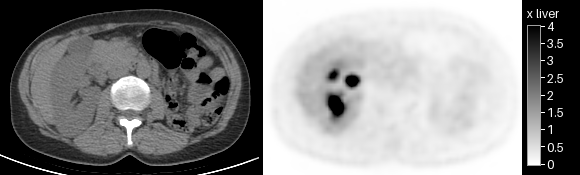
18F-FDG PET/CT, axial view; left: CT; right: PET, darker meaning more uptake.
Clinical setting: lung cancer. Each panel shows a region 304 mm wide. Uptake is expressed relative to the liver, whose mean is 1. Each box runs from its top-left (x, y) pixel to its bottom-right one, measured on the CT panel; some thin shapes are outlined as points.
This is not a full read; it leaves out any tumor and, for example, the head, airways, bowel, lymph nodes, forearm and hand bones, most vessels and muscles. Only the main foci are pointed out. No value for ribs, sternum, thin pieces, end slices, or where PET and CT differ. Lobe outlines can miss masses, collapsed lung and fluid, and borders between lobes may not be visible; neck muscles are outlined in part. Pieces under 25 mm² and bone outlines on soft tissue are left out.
The slice passes through the abdomen.
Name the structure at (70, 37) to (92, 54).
Gallbladder, mean uptake 0.8 times the liver's.
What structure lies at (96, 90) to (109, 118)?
Right psoas, mean uptake 0.4 times the liver's.
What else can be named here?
Vertebrae (parts of two levels): (111, 76) to (148, 94) and (120, 120) to (140, 143)
Inferior vena cava: (109, 64) to (128, 77)
Aorta: (135, 60) to (151, 77)
Pancreas: (98, 42) to (129, 64); mean uptake 0.7 times the liver's
Right kidney: (52, 60) to (92, 120); mean uptake 2.2 times the liver's
Liver: (30, 42) to (65, 123); mean uptake on this slice 1.1 times the whole liver's mean
Right deep back muscles: (77, 126) to (125, 153); mean uptake 0.4 times the liver's
Left psoas: (150, 90) to (164, 118); mean uptake 0.3 times the liver's
Left deep back muscles: (134, 127) to (183, 153); mean uptake 0.3 times the liver's
On PET there is increased uptake at (62, 92) to (83, 120), (63, 68) to (76, 81) and (81, 74) to (97, 88), in or next to the right kidney (brightest of these: peak above 4 times the liver's mean, the top of the scale).